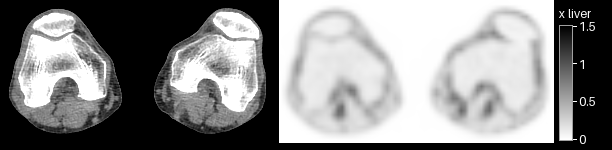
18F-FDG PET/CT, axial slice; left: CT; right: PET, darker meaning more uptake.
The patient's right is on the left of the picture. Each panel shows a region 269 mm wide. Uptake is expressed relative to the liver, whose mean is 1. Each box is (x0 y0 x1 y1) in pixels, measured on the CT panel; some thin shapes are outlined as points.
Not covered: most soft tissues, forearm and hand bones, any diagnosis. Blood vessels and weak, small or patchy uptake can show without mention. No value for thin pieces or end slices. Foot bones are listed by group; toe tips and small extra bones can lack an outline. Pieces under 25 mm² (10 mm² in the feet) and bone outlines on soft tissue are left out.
Level of the knees.
| Structure | Location | Uptake |
|---|---|---|
| left femur | (170 34 257 111) | mean uptake 0.1 times the liver's |
| right femur | (18 34 106 107) | mean uptake 0.1 times the liver's |
| left patella | (213 12 258 38) | mean uptake 0.1 times the liver's |
| right patella | (33 12 74 35) | mean uptake 0.1 times the liver's |